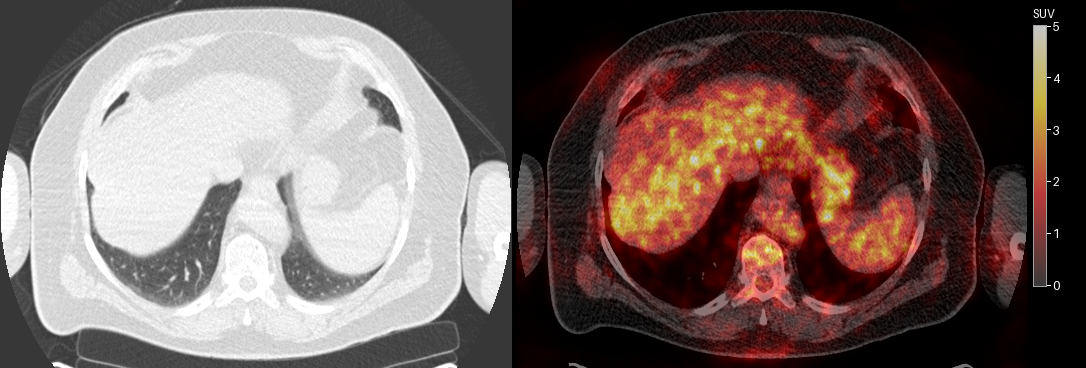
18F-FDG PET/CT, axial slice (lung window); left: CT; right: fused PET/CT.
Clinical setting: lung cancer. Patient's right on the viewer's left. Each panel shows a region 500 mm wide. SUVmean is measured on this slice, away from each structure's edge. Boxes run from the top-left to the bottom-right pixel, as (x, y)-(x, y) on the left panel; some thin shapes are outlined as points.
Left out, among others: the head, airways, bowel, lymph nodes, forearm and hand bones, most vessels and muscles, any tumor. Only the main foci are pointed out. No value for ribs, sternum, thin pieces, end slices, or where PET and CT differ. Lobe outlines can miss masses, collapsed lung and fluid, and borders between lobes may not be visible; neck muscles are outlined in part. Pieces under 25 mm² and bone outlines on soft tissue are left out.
Lower chest and upper abdomen.
Liver (89, 74)-(290, 251): SUVmean about 2.4. The left lower lobe is at outline (289, 172) (294, 178) (290, 180) (292, 202) (288, 205) (294, 209) (299, 229) (312, 255) (332, 271) (351, 277) (382, 265) (354, 290) (323, 300) (308, 300) (297, 294) (286, 281) (281, 257) (289, 245) (292, 228) (277, 183), SUVmean about 0.5. The right lower lobe is at outline (87, 178) (93, 185) (90, 207) (97, 233) (109, 245) (137, 255) (150, 254) (170, 245) (191, 224) (212, 186) (218, 183) (227, 185) (239, 178) (240, 190) (225, 218) (216, 268) (207, 287) (196, 299) (177, 307) (155, 304) (138, 296) (112, 273) (92, 239), SUVmean about 0.5. Right middle lobe at (104, 91)-(128, 117). Left upper lobe: (363, 86)-(400, 131). The spleen is at (303, 183)-(397, 270), SUVmean about 2.1. Stomach, (298, 155)-(339, 205), SUVmean about 3.2; in or next to it: peak over SUV 5, where the scale ends. Aorta, (243, 206)-(290, 242), SUVmean about 2.2. The inferior vena cava is at (212, 157)-(242, 181), SUVmean about 1.6. The left deep back muscles are at (252, 303)-(308, 336), SUVmean about 0.5. Right deep back muscles (183, 302)-(242, 334): SUVmean about 0.5. Left humerus, (494, 232)-(509, 259), SUVmean about 0.7. Vertebrae (parts of two levels) (215, 235)-(277, 307) and (244, 309)-(250, 324): SUVmean about 2.3. Right ribs at (103, 85)-(119, 107) and (80, 152)-(86, 187) and outline (87, 235) (90, 237) (106, 270) (120, 288) (101, 271) (94, 261) (84, 237) and (222, 275)-(227, 283) and (178, 294)-(211, 314). The left ribs are at (378, 85)-(404, 116) and (408, 160)-(414, 190) and (389, 223)-(407, 264) and (269, 276)-(272, 284) and (287, 295)-(331, 313).